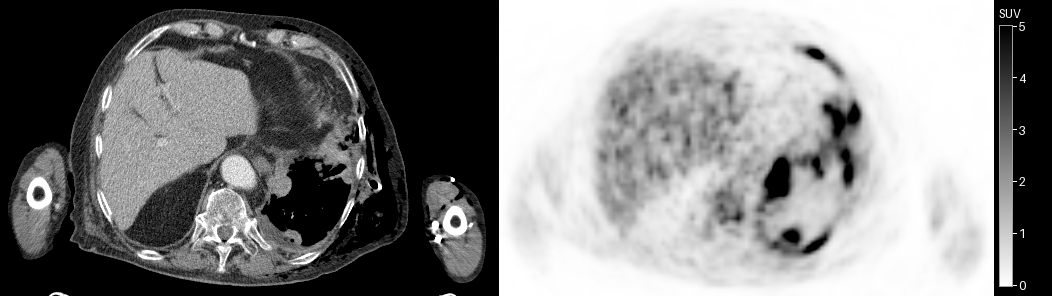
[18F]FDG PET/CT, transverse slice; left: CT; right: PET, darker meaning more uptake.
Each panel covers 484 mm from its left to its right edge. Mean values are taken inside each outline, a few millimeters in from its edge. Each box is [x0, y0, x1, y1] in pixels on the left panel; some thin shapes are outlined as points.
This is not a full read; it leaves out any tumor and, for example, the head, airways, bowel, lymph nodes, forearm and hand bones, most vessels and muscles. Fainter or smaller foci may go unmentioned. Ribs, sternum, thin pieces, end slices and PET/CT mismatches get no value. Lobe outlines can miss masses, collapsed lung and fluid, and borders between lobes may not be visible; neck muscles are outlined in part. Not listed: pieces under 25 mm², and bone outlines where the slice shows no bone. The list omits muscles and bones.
Level of the lung bases and upper abdomen.
Liver [100, 49, 256, 228]: SUVmean 1.9. The left lower lobe is at [264, 160, 348, 243] and [322, 161, 343, 173], SUVmean 1.0, below the liver. Aorta [221, 155, 256, 190]: SUVmean 1.5, below the liver. The inferior vena cava is at [195, 148, 217, 164], SUVmean 1.8, similar to the liver. Portal and splenic vein at [161, 86, 176, 107] and [157, 138, 166, 145].
Increased uptake in the chest, left of the midline, next to the left lower lobe covers [258, 103, 360, 212] (peak above SUV 5, the top of the scale). There is a focus of increased uptake in the left lung field, in or next to the left lower lobe (peak above SUV 5, the top of the scale), at [283, 228, 302, 243]. Focal uptake in the lower chest or upper abdomen, left of the midline, at [308, 49, 325, 59]: peak above SUV 5, the top of the scale. There is a focus of increased uptake in the chest, left of the midline, next to the left lower lobe and a left rib (peak above SUV 5, the top of the scale), at [303, 231, 329, 252].